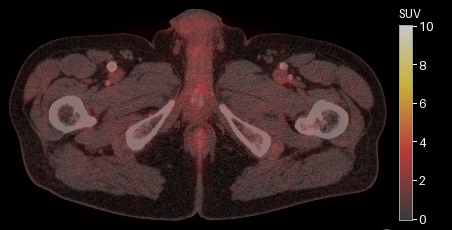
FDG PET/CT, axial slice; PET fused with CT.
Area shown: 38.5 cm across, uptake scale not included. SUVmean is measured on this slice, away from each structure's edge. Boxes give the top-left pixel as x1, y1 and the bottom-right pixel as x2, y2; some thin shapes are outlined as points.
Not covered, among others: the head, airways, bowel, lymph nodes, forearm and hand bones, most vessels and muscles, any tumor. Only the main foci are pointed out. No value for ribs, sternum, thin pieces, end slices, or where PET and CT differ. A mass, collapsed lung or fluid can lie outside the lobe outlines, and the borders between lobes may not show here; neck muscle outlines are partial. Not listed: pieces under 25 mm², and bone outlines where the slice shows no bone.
The slice passes through the pelvis.
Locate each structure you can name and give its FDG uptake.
Left gluteus maximus x1=234 y1=150 x2=349 y2=200: SUVmean 0.6. Right gluteus maximus x1=50 y1=147 x2=161 y2=195: SUVmean 0.7. Left inferior pubic (ischiopubic) ramus and ischium, outline 219,104 224,104 237,118 267,133 270,143 263,155 254,154 237,137, SUVmean 1.1. Right inferior pubic (ischiopubic) ramus and ischium, outline 171,99 173,106 155,134 143,147 131,149 127,144 128,128 155,115, SUVmean 0.9. The left femur is at x1=296 y1=100 x2=348 y2=138, SUVmean 0.8. The right femur is at x1=49 y1=95 x2=95 y2=132, SUVmean 0.7.